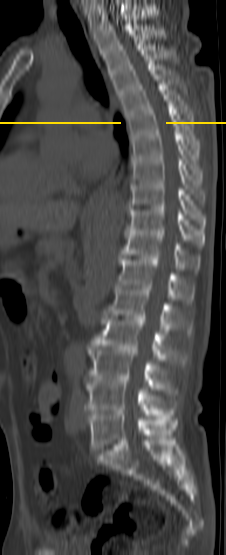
The yellow line on this side view shows where the following axial slice lies.
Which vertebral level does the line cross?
The line crosses the T6 vertebral body.
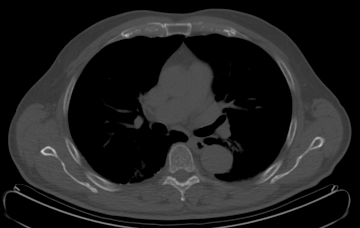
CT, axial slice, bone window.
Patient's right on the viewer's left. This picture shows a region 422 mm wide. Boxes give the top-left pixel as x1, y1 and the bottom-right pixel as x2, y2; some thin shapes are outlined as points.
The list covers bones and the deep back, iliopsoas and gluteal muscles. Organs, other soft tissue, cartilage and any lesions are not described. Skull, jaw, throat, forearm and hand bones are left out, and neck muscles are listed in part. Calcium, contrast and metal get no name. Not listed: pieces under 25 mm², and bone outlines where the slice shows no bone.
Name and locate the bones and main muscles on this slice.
On this slice:
T6: x1=169 y1=144 x2=194 y2=172 and x1=163 y1=177 x2=198 y2=194
Left rib 3: x1=238 y1=33 x2=245 y2=38
Left rib 4: x1=277 y1=59 x2=294 y2=89
Left rib 5: x1=286 y1=119 x2=296 y2=146
Left rib 6: x1=257 y1=162 x2=280 y2=183
Right rib 3: x1=108 y1=34 x2=124 y2=42
Right rib 4: x1=63 y1=78 x2=74 y2=113
Right rib 5: x1=65 y1=139 x2=79 y2=163
Right rib 6: x1=87 y1=173 x2=117 y2=190
Sternum: x1=162 y1=23 x2=191 y2=34
Left scapula: outline 316,137 323,139 322,144 317,148 309,150 301,157 292,170 271,182 276,175 289,170
Right scapula: outline 46,146 54,148 66,170 72,176 80,181 87,182 97,191 91,190 72,178 56,157 44,155 41,150
Left paraspinal muscles: x1=187 y1=186 x2=219 y2=204
Right paraspinal muscles: x1=144 y1=186 x2=178 y2=204